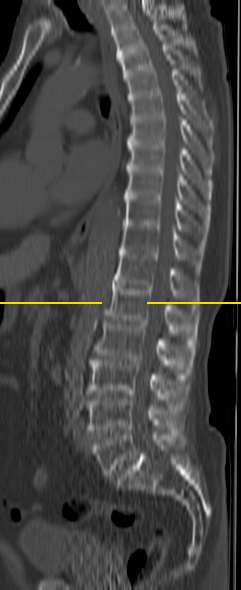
The yellow line on this side view shows where the following axial slice lies.
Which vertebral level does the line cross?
The line crosses the L1 vertebral body.
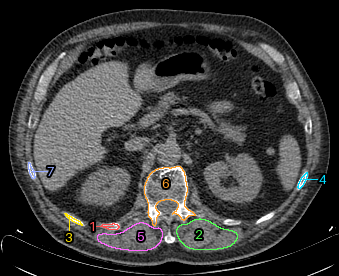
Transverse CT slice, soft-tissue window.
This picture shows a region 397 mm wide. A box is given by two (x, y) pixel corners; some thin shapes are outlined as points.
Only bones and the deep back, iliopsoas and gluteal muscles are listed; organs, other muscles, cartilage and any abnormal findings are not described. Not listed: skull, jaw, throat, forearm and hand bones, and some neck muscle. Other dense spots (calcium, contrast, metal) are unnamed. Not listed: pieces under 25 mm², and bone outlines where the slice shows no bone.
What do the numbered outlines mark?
1: right rib 12
2: left paraspinal muscles
3: right rib 11
4: left rib 10
5: right paraspinal muscles
6: L1
7: right rib 10
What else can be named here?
Part of T12: (165, 233)-(174, 242)
Left rib 9: (306, 120)-(310, 132)
Left rib 11: (256, 212)-(273, 223)
Left rib 12: (224, 220)-(239, 224)
Right rib 9: (28, 116)-(35, 126)
Right psoas muscle: (136, 196)-(143, 206)